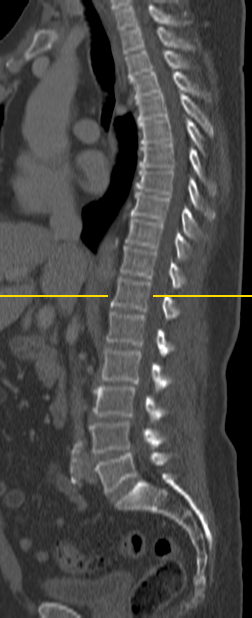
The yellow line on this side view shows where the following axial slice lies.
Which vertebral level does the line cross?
The line runs through the body of T12.
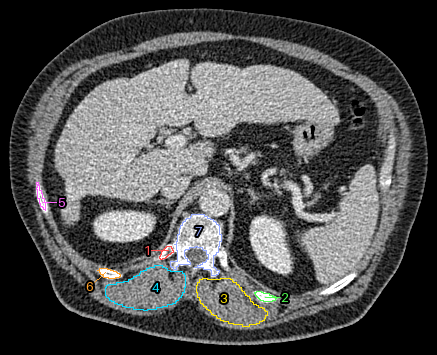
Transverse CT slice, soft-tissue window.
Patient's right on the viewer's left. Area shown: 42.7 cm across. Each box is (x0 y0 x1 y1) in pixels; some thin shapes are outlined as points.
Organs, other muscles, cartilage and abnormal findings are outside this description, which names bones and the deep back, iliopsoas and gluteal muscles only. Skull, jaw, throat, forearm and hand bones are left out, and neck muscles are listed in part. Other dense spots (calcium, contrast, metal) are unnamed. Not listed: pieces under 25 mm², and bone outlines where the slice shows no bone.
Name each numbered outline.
1: right rib 12
2: left rib 11
3: left paraspinal muscles
4: right paraspinal muscles
5: right rib 10
6: right rib 11
7: T12
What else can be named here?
Left rib 10: (323 273 355 292)
Left rib 12: (220 255 227 266)